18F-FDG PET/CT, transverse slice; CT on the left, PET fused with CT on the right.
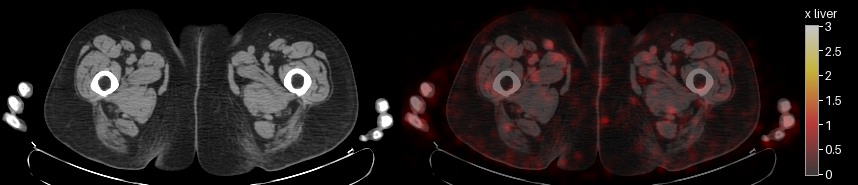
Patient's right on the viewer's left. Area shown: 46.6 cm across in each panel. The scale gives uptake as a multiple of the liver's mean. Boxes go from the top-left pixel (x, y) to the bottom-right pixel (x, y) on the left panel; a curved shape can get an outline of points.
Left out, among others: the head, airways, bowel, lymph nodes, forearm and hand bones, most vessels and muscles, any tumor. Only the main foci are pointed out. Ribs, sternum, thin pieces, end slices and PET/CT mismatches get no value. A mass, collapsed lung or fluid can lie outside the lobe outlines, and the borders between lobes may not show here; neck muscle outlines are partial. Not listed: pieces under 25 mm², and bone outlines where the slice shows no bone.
Upper thighs.
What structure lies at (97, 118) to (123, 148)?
Right gluteus maximus, about 0.2 x liver.
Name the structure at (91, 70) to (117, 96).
Right femur, about 0.1 x liver.
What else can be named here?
Left femur: (284, 68) to (310, 95); about 0.2 x liver
Left gluteus maximus: (274, 117) to (298, 145)